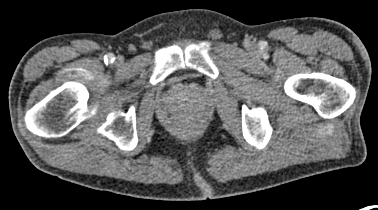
CT, axial slice, soft-tissue window.
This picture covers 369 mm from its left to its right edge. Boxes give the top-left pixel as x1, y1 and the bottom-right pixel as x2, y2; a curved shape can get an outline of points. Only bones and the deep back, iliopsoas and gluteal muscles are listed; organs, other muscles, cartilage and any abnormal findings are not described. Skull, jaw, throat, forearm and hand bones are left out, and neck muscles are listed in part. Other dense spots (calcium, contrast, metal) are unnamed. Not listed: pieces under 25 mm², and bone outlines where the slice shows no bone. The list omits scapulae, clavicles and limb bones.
Pelvis.
Left hip bone at x1=241 y1=105 x2=272 y2=149 and x1=186 y1=42 x2=217 y2=78. Right hip bone: x1=98 y1=107 x2=137 y2=150 and x1=151 y1=45 x2=183 y2=84. The left gluteus maximus is at x1=209 y1=123 x2=345 y2=179. Right gluteus maximus: x1=37 y1=142 x2=178 y2=182. Left iliopsoas at x1=274 y1=49 x2=301 y2=70. Right iliopsoas: x1=74 y1=59 x2=101 y2=76.